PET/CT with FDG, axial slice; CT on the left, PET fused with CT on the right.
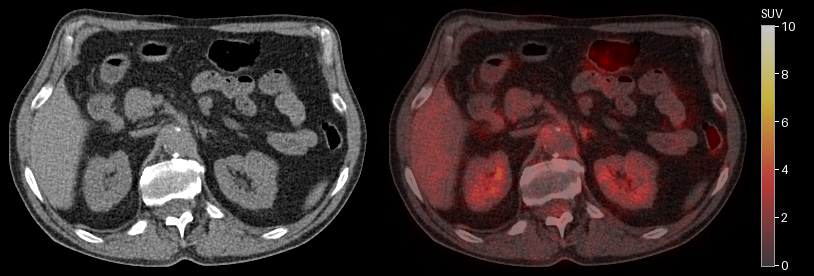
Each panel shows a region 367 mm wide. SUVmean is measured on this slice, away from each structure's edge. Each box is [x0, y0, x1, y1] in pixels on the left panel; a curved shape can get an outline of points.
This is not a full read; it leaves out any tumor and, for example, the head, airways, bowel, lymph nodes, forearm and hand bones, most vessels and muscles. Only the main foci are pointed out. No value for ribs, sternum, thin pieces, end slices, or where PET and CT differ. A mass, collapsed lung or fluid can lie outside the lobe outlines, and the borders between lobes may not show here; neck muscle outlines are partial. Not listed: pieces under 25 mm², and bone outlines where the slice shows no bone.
Abdominal level.
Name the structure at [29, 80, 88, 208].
Liver, mean SUV 1.8.
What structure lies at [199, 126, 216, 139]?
Left adrenal.
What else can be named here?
Aorta: [160, 124, 195, 154]; mean SUV 1.7
Right kidney: [82, 150, 131, 211]; mean SUV 2.5
IVC: [132, 129, 150, 136]
Left paraspinal muscles: [188, 221, 259, 253]; mean SUV 0.7
Right ribs: [32, 87, 49, 106] and [25, 166, 41, 199] and [128, 220, 146, 234] and [75, 229, 101, 242]
Stomach with its contents: [100, 55, 128, 82] and [139, 41, 171, 60]; mean SUV 0.7
Pancreas: [123, 87, 155, 120]; mean SUV 1.5
Left ribs: [331, 93, 345, 109] and [333, 167, 347, 192] and [207, 205, 222, 217] and [263, 229, 287, 237]
Left kidney: [214, 150, 278, 209]; mean SUV 2.3
Vertebrae (parts of two levels): [140, 160, 202, 185] and [145, 180, 201, 203] and [166, 212, 191, 237]
Right paraspinal muscles: [109, 229, 176, 256]; mean SUV 0.8
Spleen: [305, 183, 325, 206]
Increased uptake in or close to the right kidney lies at [116, 169, 120, 179]; SUV up to 4.6 here.